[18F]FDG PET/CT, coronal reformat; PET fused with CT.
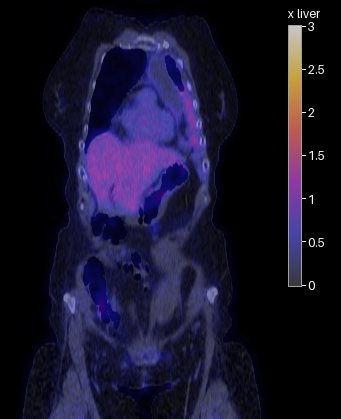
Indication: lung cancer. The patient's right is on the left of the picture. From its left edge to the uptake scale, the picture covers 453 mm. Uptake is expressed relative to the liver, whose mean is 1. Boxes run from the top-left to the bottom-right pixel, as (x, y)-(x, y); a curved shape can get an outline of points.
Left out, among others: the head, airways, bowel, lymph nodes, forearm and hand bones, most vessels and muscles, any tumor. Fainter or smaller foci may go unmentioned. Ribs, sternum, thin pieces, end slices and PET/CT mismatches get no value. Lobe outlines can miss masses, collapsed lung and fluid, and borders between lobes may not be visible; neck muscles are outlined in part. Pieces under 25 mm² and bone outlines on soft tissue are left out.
The plane lies in the front part of the trunk.
| Structure | Location | Uptake |
|---|---|---|
| liver | (86, 134)-(183, 215) | mean uptake on this slice 1.0 times the whole liver's mean |
| right middle lobe | (86, 94)-(123, 146) | mean uptake 0.2 times the liver's |
| left upper lobe | (166, 59)-(181, 87) | - |
| right upper lobe | (94, 50)-(145, 96) | mean uptake 0.2 times the liver's |
| stomach | (126, 163)-(188, 224) | mean uptake 0.5 times the liver's |
| myocardium | (151, 109)-(174, 140) | - |
| left ventricle | (158, 116)-(171, 137) | mean uptake 0.6 times the liver's |
| right ventricle | (121, 88)-(159, 143) | mean uptake 0.7 times the liver's |
| right iliopsoas | (78, 335)-(81, 343) | - |
| left ilium | (207, 288)-(216, 302) | - |
| right ilium | (64, 294)-(74, 312) | - |
| sternum | (130, 34)-(159, 49) | - |
| right ribs | (102, 53)-(104, 62) and (93, 81)-(95, 87) and (88, 103)-(90, 112) and (84, 125)-(87, 133) and (79, 141)-(83, 149) and (78, 166)-(85, 180) | - |
| left ribs | (177, 59)-(182, 68) and (186, 84)-(189, 90) and (194, 100)-(196, 108) and (197, 122)-(200, 127) and (200, 138)-(204, 146) and (203, 159)-(208, 171) | - |